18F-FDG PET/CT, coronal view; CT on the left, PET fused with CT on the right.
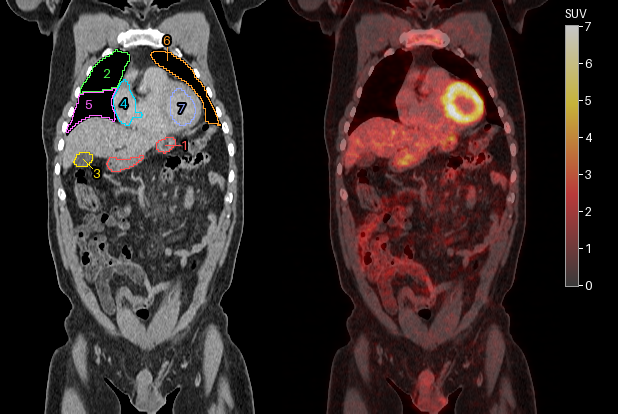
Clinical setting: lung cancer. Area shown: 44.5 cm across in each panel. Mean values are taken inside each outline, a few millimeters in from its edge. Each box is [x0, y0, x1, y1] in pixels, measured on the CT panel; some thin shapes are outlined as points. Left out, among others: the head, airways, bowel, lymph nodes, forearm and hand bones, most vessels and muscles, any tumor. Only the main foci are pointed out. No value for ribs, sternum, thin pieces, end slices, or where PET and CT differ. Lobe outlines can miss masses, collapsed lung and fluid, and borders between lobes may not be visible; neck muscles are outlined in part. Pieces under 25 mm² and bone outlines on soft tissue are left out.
The plane lies in the front part of the trunk.
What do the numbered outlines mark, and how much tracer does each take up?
1: stomach, SUVmean about 2.5, similar to the liver
2: right upper lobe, SUVmean about 0.4, well below the liver
3: gallbladder, SUVmean about 1.3, below the liver
4: right atrium, SUVmean about 1.6, below the liver
5: right middle lobe, SUVmean about 0.4, well below the liver
6: left upper lobe, SUVmean about 0.5, well below the liver
7: left ventricle, SUVmean about 3.7, above the liver
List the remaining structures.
Liver: [62, 118, 165, 173]; SUVmean about 2.3
Myocardium: [158, 82, 201, 130]; SUVmean about 4.7, well above the liver
Right ventricle: [130, 73, 173, 132]; SUVmean about 1.8, below the liver
Portal and splenic vein: [119, 144, 121, 147]
Pulmonary artery: [144, 67, 162, 74]
Sternum: [123, 28, 160, 46]
Right ribs: [102, 49, 110, 57] and [86, 67, 91, 76] and [75, 88, 78, 96] and [68, 107, 73, 115] and [62, 122, 66, 132] and [58, 139, 63, 149] and [55, 163, 58, 173] and [58, 187, 64, 198]
Left ribs: [174, 49, 181, 57] and [194, 69, 199, 78] and [207, 88, 211, 96] and [216, 107, 220, 117] and [222, 122, 227, 132] and [228, 142, 232, 154] and [229, 170, 232, 181] and [227, 193, 231, 201]